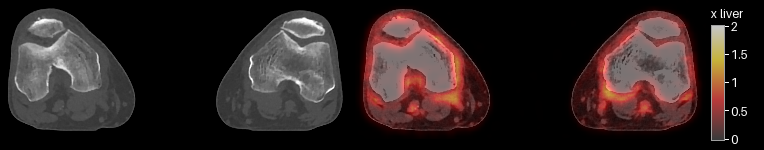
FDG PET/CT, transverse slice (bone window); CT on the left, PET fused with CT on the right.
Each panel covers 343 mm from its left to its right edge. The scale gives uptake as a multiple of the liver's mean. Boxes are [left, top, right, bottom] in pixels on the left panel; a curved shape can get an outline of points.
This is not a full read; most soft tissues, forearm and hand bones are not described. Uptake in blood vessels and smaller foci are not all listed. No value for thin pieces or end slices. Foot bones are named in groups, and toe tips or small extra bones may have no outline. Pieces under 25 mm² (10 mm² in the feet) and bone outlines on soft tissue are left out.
Level of the knees.
Left femur, [249, 29, 335, 102], mean uptake 0.1 times the liver's. Right femur [14, 29, 100, 101]: mean uptake 0.1 times the liver's outside the focus. Left patella [283, 16, 325, 38]: mean uptake 0.1 times the liver's. Right patella [26, 17, 62, 35]: mean uptake 0.2 times the liver's.
A focus of increased uptake lies in the right knee region, next to the right femur, at [81, 54, 105, 104]; peak uptake 1.2 times the liver's mean. A focus of increased uptake lies in the left knee region, next to the left femur, at [247, 82, 278, 100]; peak uptake 1.2 times the liver's mean. There is a focus of increased uptake at the edge of the right femur (peak uptake 1.0 times the liver's mean), at [77, 35, 87, 43]. Focal uptake in the right knee region, next to the right femur, at [50, 78, 65, 85]: peak uptake 1.0 times the liver's mean. Blood vessels and other physiologic uptake can look like this, as can disease.